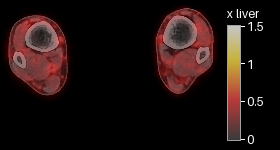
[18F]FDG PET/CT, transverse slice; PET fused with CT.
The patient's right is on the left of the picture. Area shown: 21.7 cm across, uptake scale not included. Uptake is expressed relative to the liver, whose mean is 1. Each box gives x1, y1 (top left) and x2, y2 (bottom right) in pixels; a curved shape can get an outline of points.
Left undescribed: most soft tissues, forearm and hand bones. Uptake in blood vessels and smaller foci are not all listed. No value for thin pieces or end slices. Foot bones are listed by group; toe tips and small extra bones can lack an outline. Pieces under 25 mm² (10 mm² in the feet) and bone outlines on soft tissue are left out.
The slice passes through the lower legs.
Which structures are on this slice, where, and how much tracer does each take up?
Anatomy and uptake:
- Left fibula: x1=196 y1=48 x2=209 y2=64
- Right fibula: x1=13 y1=51 x2=26 y2=68
- Left tibia: x1=162 y1=16 x2=197 y2=48; mean uptake 0.1 times the liver's
- Right tibia: x1=24 y1=20 x2=59 y2=51; mean uptake 0.1 times the liver's